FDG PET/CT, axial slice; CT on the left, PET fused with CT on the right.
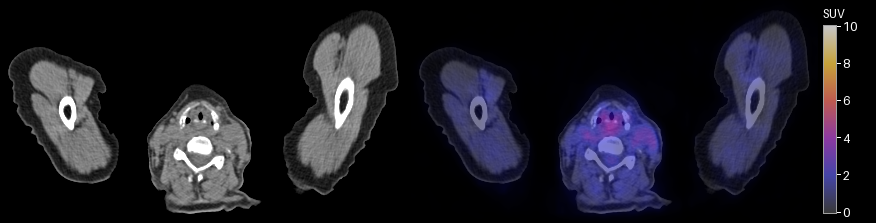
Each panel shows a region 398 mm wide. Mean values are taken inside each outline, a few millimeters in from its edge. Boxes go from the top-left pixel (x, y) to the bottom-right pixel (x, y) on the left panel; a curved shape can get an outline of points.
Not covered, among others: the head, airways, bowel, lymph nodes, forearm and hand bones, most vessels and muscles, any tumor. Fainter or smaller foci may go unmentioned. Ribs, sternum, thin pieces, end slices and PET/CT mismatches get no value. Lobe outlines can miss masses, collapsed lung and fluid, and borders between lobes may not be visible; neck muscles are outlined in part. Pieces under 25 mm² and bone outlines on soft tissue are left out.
Level of the middle cervical spine.
Structures:
Left humerus: (334, 77) to (353, 128); SUVmean 0.7
Right humerus: (59, 95) to (75, 129); SUVmean 0.7
Cervical vertebrae (parts of two levels): (189, 136) to (211, 154) and (173, 149) to (223, 172)
Focal uptake in the middle of the neck, near the midline, next to the spine, at (194, 120) to (205, 132): peak SUV 4.0 in this picture.